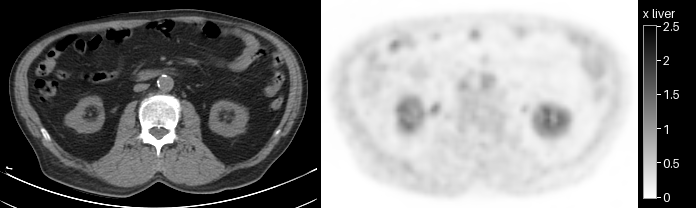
[18F]FDG PET/CT, axial view; CT on the left, PET in inverted gray scale on the right.
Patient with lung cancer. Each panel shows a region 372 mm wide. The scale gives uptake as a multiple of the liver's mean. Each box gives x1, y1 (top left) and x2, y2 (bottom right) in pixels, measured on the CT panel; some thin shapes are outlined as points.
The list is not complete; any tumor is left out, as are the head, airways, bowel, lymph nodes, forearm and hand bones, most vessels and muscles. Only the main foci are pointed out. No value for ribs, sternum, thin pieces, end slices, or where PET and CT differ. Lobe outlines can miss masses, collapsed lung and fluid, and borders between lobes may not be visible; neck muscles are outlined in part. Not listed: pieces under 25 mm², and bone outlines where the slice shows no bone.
Abdominal level.
[{"structure": "left kidney", "location": "x1=208 y1=100 x2=248 y2=136", "uptake": "mean uptake 1.1 times the liver's"}, {"structure": "right kidney", "location": "x1=65 y1=96 x2=104 y2=132", "uptake": "mean uptake 0.9 times the liver's"}, {"structure": "aorta", "location": "x1=157 y1=74 x2=173 y2=90", "uptake": "mean uptake 0.8 times the liver's"}, {"structure": "inferior vena cava", "location": "x1=134 y1=83 x2=147 y2=91"}, {"structure": "left deep back muscles", "location": "x1=163 y1=145 x2=220 y2=182", "uptake": "mean uptake 0.3 times the liver's"}, {"structure": "right deep back muscles", "location": "x1=96 y1=146 x2=154 y2=184", "uptake": "mean uptake 0.3 times the liver's"}, {"structure": "left psoas", "location": "x1=183 y1=103 x2=199 y2=136", "uptake": "mean uptake 0.3 times the liver's"}, {"structure": "right psoas", "location": "x1=118 y1=104 x2=135 y2=137", "uptake": "mean uptake 0.3 times the liver's"}, {"structure": "vertebra", "location": "x1=139 y1=96 x2=178 y2=154", "uptake": "mean uptake 0.5 times the liver's"}, {"structure": "right rib", "location": "x1=41 y1=129 x2=49 y2=139"}]